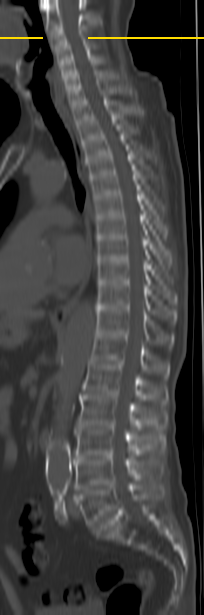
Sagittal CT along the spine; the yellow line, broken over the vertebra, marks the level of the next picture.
Level: C3.
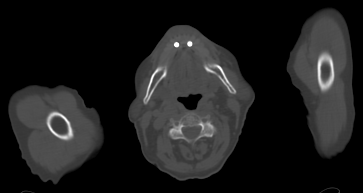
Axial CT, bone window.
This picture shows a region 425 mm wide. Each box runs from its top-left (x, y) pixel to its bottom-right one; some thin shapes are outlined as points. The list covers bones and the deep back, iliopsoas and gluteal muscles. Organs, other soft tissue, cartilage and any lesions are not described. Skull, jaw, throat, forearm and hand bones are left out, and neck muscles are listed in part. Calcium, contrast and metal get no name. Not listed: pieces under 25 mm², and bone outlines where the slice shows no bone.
Anatomy:
- C3 vertebra: (169, 112) to (215, 144)
- Left humerus: (317, 51) to (334, 91)
- Right humerus: (46, 111) to (73, 141)